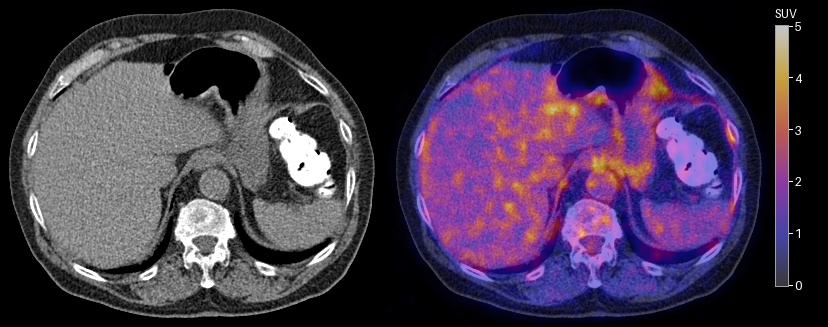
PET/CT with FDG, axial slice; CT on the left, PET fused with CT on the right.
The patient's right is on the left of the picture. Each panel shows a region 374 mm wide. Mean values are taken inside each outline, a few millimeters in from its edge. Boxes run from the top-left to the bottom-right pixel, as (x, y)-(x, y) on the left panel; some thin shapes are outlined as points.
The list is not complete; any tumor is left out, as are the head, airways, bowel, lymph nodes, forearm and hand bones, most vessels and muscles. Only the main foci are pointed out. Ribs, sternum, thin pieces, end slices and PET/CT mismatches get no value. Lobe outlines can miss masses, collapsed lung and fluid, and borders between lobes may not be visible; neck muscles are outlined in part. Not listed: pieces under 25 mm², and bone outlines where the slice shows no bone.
Lower chest and upper abdomen.
[{"structure": "liver", "location": "(35, 61)-(220, 268)", "uptake": "SUVmean about 2.2"}, {"structure": "left lower lobe", "location": "outline (237, 222) (240, 231) (260, 249) (267, 252) (297, 255) (317, 247) (319, 249) (297, 261) (272, 263) (271, 261) (261, 260) (246, 248) (238, 232)"}, {"structure": "right lower lobe", "location": "(140, 235)-(168, 269) and (110, 267)-(133, 272)"}, {"structure": "spleen", "location": "(254, 198)-(340, 249)", "uptake": "SUVmean about 1.9, similar to the liver"}, {"structure": "stomach", "location": "(161, 45)-(268, 187)", "uptake": "SUVmean about 1.2; within 1 cm of its outline or inside it: peak SUV 4.8 in this picture"}, {"structure": "aorta", "location": "(198, 168)-(230, 198)", "uptake": "SUVmean about 2.4, similar to the liver"}, {"structure": "inferior vena cava", "location": "(154, 162)-(176, 186)", "uptake": "SUVmean about 2.7, above the liver"}, {"structure": "left deep back muscles", "location": "(215, 261)-(277, 297)", "uptake": "SUVmean about 1.1"}, {"structure": "right deep back muscles", "location": "(137, 262)-(197, 301)", "uptake": "SUVmean about 1.1"}, {"structure": "vertebrae (parts of two levels)", "location": "(175, 199)-(234, 268) and outline (215, 252) (222, 256) (222, 261) (215, 260) (208, 269) (208, 277) (213, 284) (203, 286) (201, 284) (203, 269) (197, 261) (191, 261) (192, 255) (195, 258) (198, 255) (208, 258)", "uptake": "SUVmean about 2.2"}, {"structure": "right ribs", "location": "(52, 76)-(66, 94) and (27, 132)-(37, 154) and (30, 193)-(43, 226) and (72, 262)-(103, 280) and (138, 267)-(156, 280)"}, {"structure": "left ribs", "location": "(298, 70)-(327, 92) and (340, 119)-(350, 140) and (348, 168)-(354, 201) and (311, 242)-(336, 263) and (257, 262)-(276, 275)"}]
A focus of increased uptake lies in the lower chest or upper abdomen, near the midline, next to the aorta, at (206, 160)-(216, 167); peak SUV 4.4 in this picture.